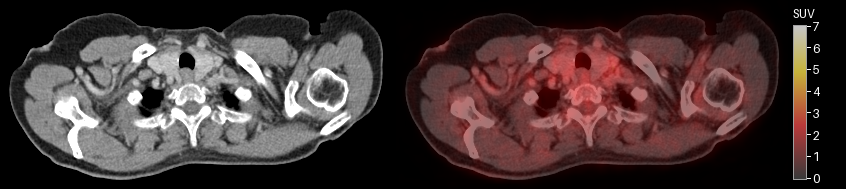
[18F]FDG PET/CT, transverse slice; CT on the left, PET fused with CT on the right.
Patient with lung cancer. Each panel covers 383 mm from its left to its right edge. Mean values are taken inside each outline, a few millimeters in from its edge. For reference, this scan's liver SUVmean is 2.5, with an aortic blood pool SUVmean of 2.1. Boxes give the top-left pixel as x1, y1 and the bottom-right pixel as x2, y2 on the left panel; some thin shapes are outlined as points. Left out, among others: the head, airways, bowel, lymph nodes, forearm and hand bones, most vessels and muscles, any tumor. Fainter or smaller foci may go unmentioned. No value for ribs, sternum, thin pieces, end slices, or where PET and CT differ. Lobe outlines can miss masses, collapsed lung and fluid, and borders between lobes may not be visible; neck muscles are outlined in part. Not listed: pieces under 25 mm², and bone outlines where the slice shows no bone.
Level of the thoracic inlet.
Anatomy and uptake:
Left upper lobe: x1=225 y1=96 x2=235 y2=104
Right upper lobe: x1=143 y1=90 x2=161 y2=107
Left thyroid lobe: x1=189 y1=49 x2=212 y2=78; SUVmean 1.8, below the liver
Right thyroid lobe: x1=162 y1=52 x2=178 y2=74
Left deep back muscles: x1=199 y1=121 x2=221 y2=143; SUVmean 1.0
Right deep back muscles: x1=163 y1=122 x2=185 y2=144; SUVmean 1.1
Left clavicle: outline 236,51 246,54 255,63 263,78 263,83 238,62 235,57
Right clavicle: x1=132 y1=44 x2=155 y2=62
Left humerus: x1=306 y1=68 x2=347 y2=111; SUVmean 0.7
Left scapula: x1=284 y1=83 x2=314 y2=117 and x1=321 y1=112 x2=348 y2=135; SUVmean 0.9
Right scapula: x1=55 y1=96 x2=97 y2=157; SUVmean 1.1
Vertebrae (parts of two levels): x1=176 y1=84 x2=204 y2=104 and outline 205,107 210,108 210,112 196,127 194,146 191,143 188,127 177,118 176,114 195,116 and x1=162 y1=110 x2=182 y2=127 and x1=211 y1=111 x2=224 y2=123; SUVmean 2.0
Right ribs: x1=128 y1=91 x2=141 y2=104 and x1=136 y1=116 x2=162 y2=126
Left ribs: x1=236 y1=88 x2=250 y2=100 and x1=220 y1=109 x2=248 y2=121